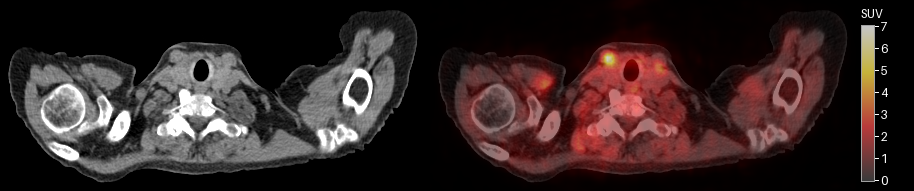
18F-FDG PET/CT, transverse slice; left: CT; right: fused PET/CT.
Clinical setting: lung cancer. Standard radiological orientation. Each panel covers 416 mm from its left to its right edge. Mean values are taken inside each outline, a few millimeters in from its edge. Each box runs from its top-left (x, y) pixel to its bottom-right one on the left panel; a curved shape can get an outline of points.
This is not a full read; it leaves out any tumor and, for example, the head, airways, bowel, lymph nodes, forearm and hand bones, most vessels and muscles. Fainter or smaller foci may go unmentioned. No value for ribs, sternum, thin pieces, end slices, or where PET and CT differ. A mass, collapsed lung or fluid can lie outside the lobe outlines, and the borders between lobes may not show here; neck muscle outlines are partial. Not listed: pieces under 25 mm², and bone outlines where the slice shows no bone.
Level of the thoracic inlet.
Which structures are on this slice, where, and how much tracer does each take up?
Structures:
Left thyroid lobe: (213, 69) to (222, 89)
Right thyroid lobe: (178, 69) to (188, 82)
Left deep back muscles: (204, 135) to (233, 159); SUVmean 1.1
Right deep back muscles: (163, 137) to (190, 157); SUVmean 1.9
Left clavicle: (318, 131) to (334, 148)
Right clavicle: (105, 112) to (129, 141); SUVmean 1.1
Left humerus: (344, 68) to (372, 113); SUVmean 1.0
Right humerus: (41, 84) to (85, 133); SUVmean 0.5
Left scapula: (334, 124) to (356, 143)
Right scapula: outline (101, 97) (111, 108) (107, 123) (94, 125) (85, 131) (78, 132) (76, 129) (82, 122) (94, 124) (98, 120) (100, 115) (98, 100) and (50, 142) to (77, 159); SUVmean 0.8
Vertebrae (parts of two levels): (162, 91) to (218, 119) and (158, 120) to (183, 135) and (212, 120) to (240, 136) and (176, 122) to (194, 138) and (199, 123) to (218, 136); SUVmean 2.1
Focal uptake in the lower neck, right of the midline, at (172, 53) to (186, 67): peak SUV 6.9 in this picture.